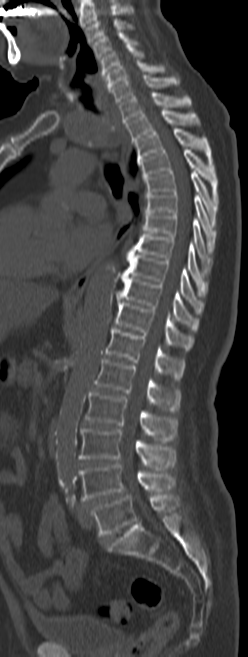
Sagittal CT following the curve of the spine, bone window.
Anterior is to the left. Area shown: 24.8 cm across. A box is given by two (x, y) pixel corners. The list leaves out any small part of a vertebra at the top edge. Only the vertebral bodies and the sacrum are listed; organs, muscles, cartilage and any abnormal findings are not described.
The vertebral bodies shown are:
C2: (80, 0)-(96, 26) (cut by the top edge)
C3: (86, 25)-(100, 38)
C4: (94, 40)-(110, 55)
C5: (101, 54)-(118, 69)
C6: (106, 69)-(126, 83)
C7: (113, 84)-(130, 98)
T1: (120, 99)-(139, 118)
T2: (128, 118)-(149, 137)
T3: (137, 135)-(160, 156)
T4: (139, 154)-(169, 173)
T5: (146, 174)-(175, 191)
T6: (147, 195)-(177, 212)
T7: (146, 216)-(177, 234)
T8: (139, 237)-(172, 257)
T9: (132, 257)-(168, 281)
T10: (128, 280)-(160, 305)
T11: (117, 306)-(153, 330)
T12: (107, 330)-(144, 359)
L1: (97, 360)-(135, 389)
L2: (88, 393)-(126, 422)
L3: (81, 429)-(120, 458)
L4: (81, 465)-(121, 497)
L5: (94, 497)-(135, 533)
Sacrum and coccyx: (107, 516)-(211, 647)